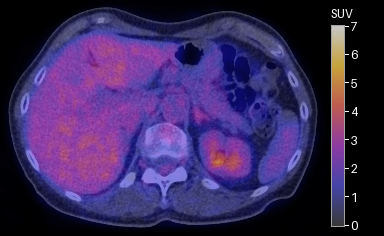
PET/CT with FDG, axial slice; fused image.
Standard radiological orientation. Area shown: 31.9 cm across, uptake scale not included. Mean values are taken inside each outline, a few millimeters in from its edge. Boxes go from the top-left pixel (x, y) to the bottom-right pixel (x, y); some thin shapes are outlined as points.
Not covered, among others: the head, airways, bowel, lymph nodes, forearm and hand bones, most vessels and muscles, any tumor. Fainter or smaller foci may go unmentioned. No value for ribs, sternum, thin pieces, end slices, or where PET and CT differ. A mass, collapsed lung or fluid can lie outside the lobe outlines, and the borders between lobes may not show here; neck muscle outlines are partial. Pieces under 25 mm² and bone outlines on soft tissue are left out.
The slice passes through the abdomen.
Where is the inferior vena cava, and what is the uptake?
At (119, 107) to (149, 127); SUVmean about 2.5.
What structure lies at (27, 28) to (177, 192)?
Liver, SUVmean about 2.8.
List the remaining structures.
Left adrenal gland: (194, 108) to (209, 123)
Right ribs: (34, 67) to (46, 83) and (21, 93) to (29, 113) and (27, 150) to (38, 170) and (121, 172) to (135, 186) and (65, 191) to (80, 200)
Portal and splenic vein: (93, 93) to (124, 107)
Aorta: (161, 94) to (187, 121); SUVmean about 2.1
Left deep back muscles: (170, 182) to (240, 213); SUVmean about 0.9
Spleen: (258, 110) to (298, 183); SUVmean about 1.8
Pancreas: outline (170, 67) (204, 82) (221, 102) (243, 117) (249, 125) (249, 132) (238, 127) (231, 130) (217, 116) (210, 115) (180, 81) (162, 81) (162, 71); SUVmean about 1.9
Stomach: (170, 41) to (220, 81); SUVmean about 1.1
Right adrenal gland: (124, 127) to (137, 144)
Left kidney: (199, 130) to (250, 177); SUVmean about 2.9
Right deep back muscles: (94, 185) to (158, 212); SUVmean about 0.9
Left ribs: (271, 47) to (283, 53) and (288, 71) to (297, 84) and (301, 102) to (307, 118) and (288, 150) to (300, 169) and (202, 179) to (218, 187) and (253, 185) to (267, 195)
Vertebrae (parts of two levels): (145, 122) to (186, 156) and (176, 165) to (186, 177) and (142, 168) to (152, 180) and outline (153, 173) (162, 178) (171, 173) (178, 173) (184, 178) (173, 181) (167, 187) (164, 200) (159, 184) (155, 181) (150, 183) (145, 181) (147, 176); SUVmean about 2.0
On PET there is increased uptake at (213, 158) to (223, 164), in or next to the left kidney (peak SUV 4.8 in this picture).